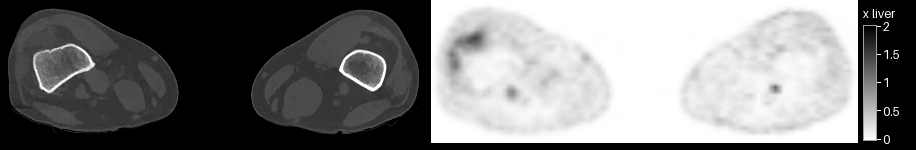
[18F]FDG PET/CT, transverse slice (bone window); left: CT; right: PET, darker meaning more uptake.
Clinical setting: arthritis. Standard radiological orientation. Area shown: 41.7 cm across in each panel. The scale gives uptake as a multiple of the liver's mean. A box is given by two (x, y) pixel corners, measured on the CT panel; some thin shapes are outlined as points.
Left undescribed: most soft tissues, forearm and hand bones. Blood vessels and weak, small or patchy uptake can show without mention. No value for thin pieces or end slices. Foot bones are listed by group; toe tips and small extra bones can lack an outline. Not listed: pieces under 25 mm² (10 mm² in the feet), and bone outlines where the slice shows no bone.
Thigh level.
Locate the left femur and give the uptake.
At (339, 48)-(387, 90); mean uptake 0.1 times the liver's.
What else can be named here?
Right femur: (33, 42)-(93, 92); mean uptake 0.1 times the liver's
Focal uptake in the right thigh, next to the right femur, at (24, 31)-(52, 48): peak uptake 1.4 times the liver's mean. A blood vessel, other physiologic uptake, inflammation or a lesion can look like this.